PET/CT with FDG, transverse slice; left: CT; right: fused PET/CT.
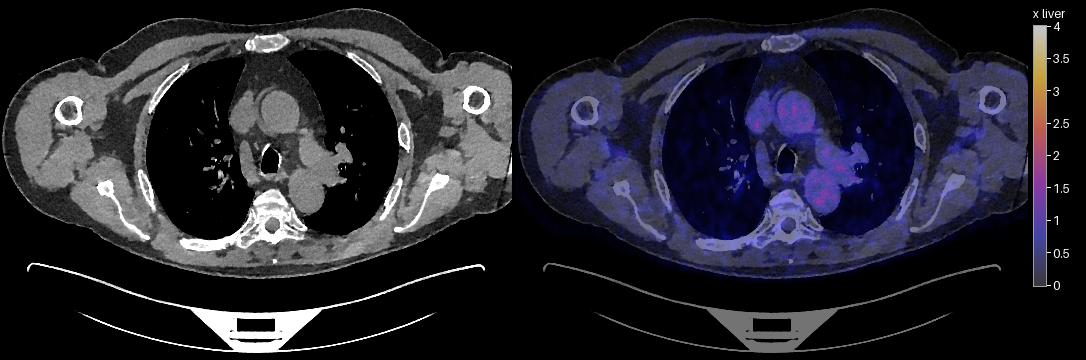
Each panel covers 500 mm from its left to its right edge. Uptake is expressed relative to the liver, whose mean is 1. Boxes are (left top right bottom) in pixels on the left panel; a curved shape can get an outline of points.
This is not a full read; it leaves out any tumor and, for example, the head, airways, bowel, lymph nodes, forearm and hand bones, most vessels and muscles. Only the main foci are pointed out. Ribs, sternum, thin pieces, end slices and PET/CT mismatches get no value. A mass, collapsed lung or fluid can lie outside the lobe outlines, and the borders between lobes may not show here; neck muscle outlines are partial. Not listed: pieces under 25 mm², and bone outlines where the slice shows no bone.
The slice passes through the chest.
Outlined structures:
- Left lower lobe: (305 203 363 236); mean uptake 0.3 times the liver's
- Left upper lobe: (290 50 398 224); mean uptake 0.2 times the liver's
- Right upper lobe: (146 57 254 239); mean uptake 0.2 times the liver's
- Aorta: (262 90 298 132) and (288 171 324 213); mean uptake 0.9 times the liver's
- Pulmonary artery: (300 131 334 182); mean uptake 0.9 times the liver's
- Left deep back muscles: (278 240 317 259); mean uptake 0.3 times the liver's
- Right deep back muscles: (231 242 270 262); mean uptake 0.4 times the liver's
- Left humerus: (464 85 490 113); mean uptake 0.3 times the liver's
- Right humerus: (55 96 82 124); mean uptake 0.3 times the liver's
- Left scapula: outline 436,174 449,177 449,181 440,190 430,194 417,221 404,230 396,230 399,226 409,225 416,218
- Right scapula: outline 106,180 112,183 115,199 119,203 125,221 139,229 148,238 144,239 130,230 121,219 115,202 111,198 100,195 98,185
- Sternum: (253 33 286 52)
- Vertebrae (parts of two levels): (255 189 287 207) and (238 209 303 248); mean uptake 0.5 times the liver's
- Right ribs: outline 186,65 187,68 171,83 149,113 152,98 164,80 and (138 171 156 211) and outline 252,211 255,225 238,242 216,250 195,250 181,244 181,240 230,237 247,222
- Left ribs: (348 54 380 82) and (398 123 408 151) and (380 178 400 219) and (290 210 303 228)